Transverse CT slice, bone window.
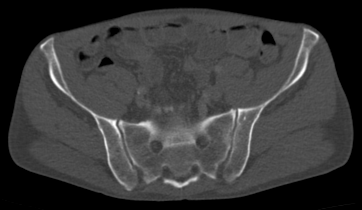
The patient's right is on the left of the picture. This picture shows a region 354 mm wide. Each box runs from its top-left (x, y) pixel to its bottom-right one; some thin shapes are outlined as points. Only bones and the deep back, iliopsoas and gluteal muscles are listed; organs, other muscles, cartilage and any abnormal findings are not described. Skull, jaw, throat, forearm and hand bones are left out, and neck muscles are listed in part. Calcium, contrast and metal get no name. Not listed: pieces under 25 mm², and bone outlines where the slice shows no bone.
The slice passes through the pelvis.
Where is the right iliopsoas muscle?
At (62, 56) to (135, 115).
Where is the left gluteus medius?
Outline (319, 56) (328, 59) (332, 70) (332, 101) (328, 112) (282, 132) (263, 149) (258, 149) (253, 144) (256, 128) (270, 111) (291, 99) (307, 83).
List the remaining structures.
Right paraspinal muscles: (147, 182) to (174, 192)
Left paraspinal muscles: (193, 181) to (214, 191)
Right iliac bone: outline (48, 38) (54, 38) (55, 54) (70, 90) (91, 108) (120, 122) (118, 130) (124, 151) (135, 173) (135, 184) (131, 189) (119, 183) (108, 166) (104, 139) (95, 118) (51, 80) (47, 58) (39, 47)
Left iliopsoas muscle: (216, 39) to (298, 104)
Sacrum: (119, 110) to (235, 187)
Left gluteus maximus: (241, 130) to (328, 184)
Right gluteus medius: (22, 76) to (103, 154)
Right gluteus maximus: (30, 138) to (114, 187)
Left iliac bone: outline (304, 27) (318, 35) (317, 43) (309, 51) (306, 69) (295, 83) (261, 110) (252, 127) (249, 155) (243, 171) (228, 181) (225, 177) (230, 172) (228, 136) (235, 129) (235, 110) (263, 101) (289, 78) (298, 60)
Right gluteus minimus: outline (39, 59) (44, 62) (47, 77) (69, 101) (69, 104) (58, 100) (47, 89) (39, 72)